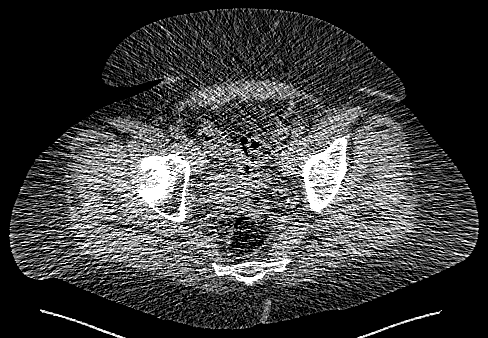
Transverse CT slice, soft-tissue window.
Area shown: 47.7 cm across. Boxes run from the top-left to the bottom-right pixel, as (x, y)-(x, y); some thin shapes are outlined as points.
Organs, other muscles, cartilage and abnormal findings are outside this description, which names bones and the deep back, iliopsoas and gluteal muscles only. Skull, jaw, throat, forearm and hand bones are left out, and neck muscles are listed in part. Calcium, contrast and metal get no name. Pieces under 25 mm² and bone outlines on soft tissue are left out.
The slice passes through the pelvis.
Anatomy:
Left iliac bone and acetabulum: (302, 137)-(346, 210)
Right iliac bone and acetabulum: (138, 153)-(190, 222)
Sacrum: (213, 259)-(289, 282)
Left gluteus maximus: (290, 210)-(414, 279)
Right gluteus maximus: (77, 220)-(210, 289)
Left gluteus medius: (330, 129)-(404, 221)
Right gluteus medius: (69, 153)-(112, 219)
Left gluteus minimus: (342, 132)-(367, 196)
Right gluteus minimus: outline (116, 169) (121, 171) (130, 190) (147, 205) (149, 213) (131, 209) (111, 190) (108, 182)
Left iliopsoas muscle: (302, 109)-(353, 152)
Right iliopsoas muscle: (133, 125)-(176, 153)